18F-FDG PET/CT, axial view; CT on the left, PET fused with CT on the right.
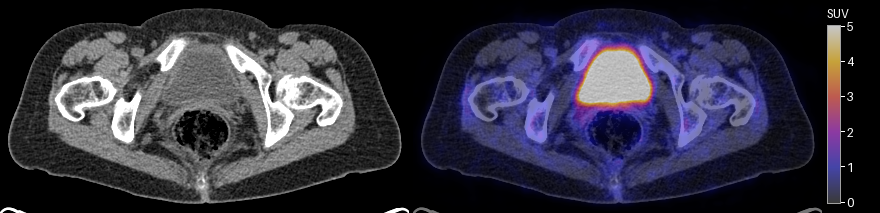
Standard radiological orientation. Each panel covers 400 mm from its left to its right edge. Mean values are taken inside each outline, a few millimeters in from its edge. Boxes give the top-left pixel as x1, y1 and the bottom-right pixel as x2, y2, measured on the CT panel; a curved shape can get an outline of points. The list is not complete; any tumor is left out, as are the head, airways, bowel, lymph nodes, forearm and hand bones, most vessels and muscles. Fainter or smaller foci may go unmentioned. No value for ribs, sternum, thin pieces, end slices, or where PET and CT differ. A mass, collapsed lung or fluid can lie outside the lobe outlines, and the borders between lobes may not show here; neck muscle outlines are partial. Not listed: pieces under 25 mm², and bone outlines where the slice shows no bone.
The slice passes through the pelvis.
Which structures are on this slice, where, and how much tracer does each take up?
| Structure | Location | Uptake |
|---|---|---|
| urinary bladder | x1=168 y1=44 x2=239 y2=102 | peak over SUV 5, where the scale ends |
| left femoral artery | x1=268 y1=48 x2=274 y2=55 | - |
| right femoral artery | x1=132 y1=48 x2=136 y2=55 | - |
| left femoral vein | x1=259 y1=49 x2=267 y2=56 | - |
| right femoral vein | x1=137 y1=49 x2=142 y2=55 | - |
| left gluteus maximus | outline 345,119 351,123 348,135 330,147 236,181 222,182 219,179 220,169 229,163 259,156 308,132 328,128 | SUVmean about 0.5 |
| right gluteus maximus | outline 58,119 101,132 106,139 123,148 168,160 179,168 182,179 169,181 69,144 55,131 54,122 | SUVmean about 0.5 |
| left iliopsoas | x1=277 y1=49 x2=307 y2=71 | SUVmean about 0.6 |
| right iliopsoas | x1=98 y1=49 x2=128 y2=71 | SUVmean about 0.6 |
| left acetabulum, superior pubic ramus and ischium | outline 223,45 238,48 270,74 268,98 287,105 293,114 287,133 267,147 268,116 259,82 250,70 240,71 229,61 | SUVmean about 0.9 |
| right ischium | x1=112 y1=92 x2=139 y2=142 | SUVmean about 1.1 |
| right pubic bone | x1=157 y1=39 x2=188 y2=70 | SUVmean about 1.2 |
| coccyx or lowest sacrum | x1=199 y1=177 x2=204 y2=188 | - |
| left femur | x1=277 y1=74 x2=342 y2=125 | SUVmean about 0.6 |
| right femur | x1=55 y1=76 x2=117 y2=121 | SUVmean about 0.6 |